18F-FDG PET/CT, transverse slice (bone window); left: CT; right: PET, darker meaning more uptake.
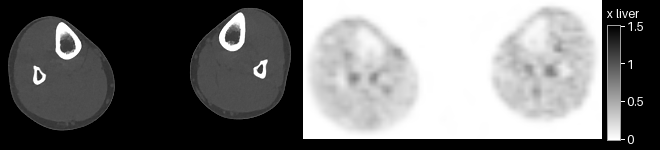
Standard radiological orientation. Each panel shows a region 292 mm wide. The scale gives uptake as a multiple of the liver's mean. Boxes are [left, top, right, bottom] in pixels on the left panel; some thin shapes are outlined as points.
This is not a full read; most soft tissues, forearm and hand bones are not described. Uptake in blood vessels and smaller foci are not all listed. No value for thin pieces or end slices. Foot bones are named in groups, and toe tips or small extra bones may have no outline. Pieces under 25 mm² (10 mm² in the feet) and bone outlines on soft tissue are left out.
The slice passes through the lower legs.
[{"structure": "left fibula", "location": "[253, 59, 267, 78]"}, {"structure": "right fibula", "location": "[33, 65, 46, 84]"}, {"structure": "left tibia", "location": "[219, 12, 246, 52]", "uptake": "about 0.1 x liver"}, {"structure": "right tibia", "location": "[55, 21, 81, 60]", "uptake": "about 0.1 x liver"}]